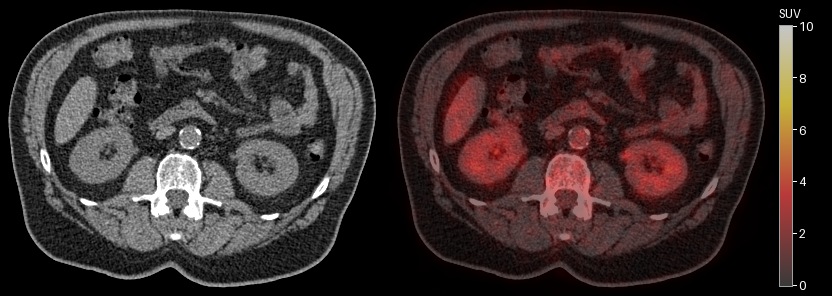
18F-FDG PET/CT, transverse slice; CT on the left, PET fused with CT on the right.
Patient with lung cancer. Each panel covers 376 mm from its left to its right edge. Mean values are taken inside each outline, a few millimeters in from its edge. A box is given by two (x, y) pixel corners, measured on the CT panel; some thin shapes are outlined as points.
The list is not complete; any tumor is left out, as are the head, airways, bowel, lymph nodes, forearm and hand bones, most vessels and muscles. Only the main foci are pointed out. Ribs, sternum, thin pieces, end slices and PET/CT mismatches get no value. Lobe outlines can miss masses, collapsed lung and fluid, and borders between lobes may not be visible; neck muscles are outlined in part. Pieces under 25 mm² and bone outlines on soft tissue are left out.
Abdominal level.
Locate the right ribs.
At (41, 149)-(49, 170) and (80, 199)-(96, 204).
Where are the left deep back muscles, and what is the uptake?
At (186, 209)-(257, 253); SUVmean 0.8.
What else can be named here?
Liver: (55, 76)-(96, 144); SUVmean 2.2
Right psoas: (124, 157)-(154, 191); SUVmean 0.8
Aorta: (178, 125)-(200, 147); SUVmean 2.1
Inferior vena cava: (157, 126)-(174, 139)
Left kidney: (237, 139)-(297, 195); SUVmean 2.6
Left psoas: (204, 162)-(233, 196); SUVmean 0.8
Right deep back muscles: (93, 205)-(168, 248); SUVmean 0.8
Right kidney: (69, 128)-(133, 182); SUVmean 2.8
Left ribs: (314, 177)-(328, 196) and (263, 212)-(277, 218)
Vertebrae (parts of two levels): outline (169, 154) (191, 157) (200, 172) (199, 195) (216, 200) (220, 205) (206, 202) (202, 206) (202, 216) (197, 218) (187, 201) (189, 192) (182, 187) (166, 189) (163, 194) (166, 201) (157, 209) (157, 215) (152, 213) (149, 199) (134, 201) (134, 197) (151, 196) (157, 191) (158, 166) and (160, 205)-(168, 213) and (184, 206)-(193, 216); SUVmean 2.5